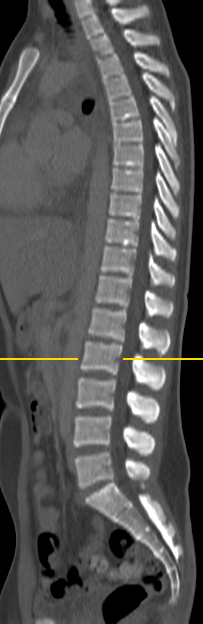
The yellow line on this side view shows where the following axial slice lies.
The line crosses the L2 vertebral body.
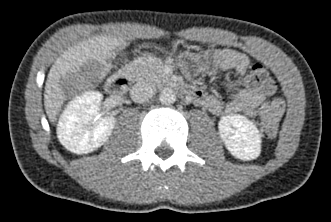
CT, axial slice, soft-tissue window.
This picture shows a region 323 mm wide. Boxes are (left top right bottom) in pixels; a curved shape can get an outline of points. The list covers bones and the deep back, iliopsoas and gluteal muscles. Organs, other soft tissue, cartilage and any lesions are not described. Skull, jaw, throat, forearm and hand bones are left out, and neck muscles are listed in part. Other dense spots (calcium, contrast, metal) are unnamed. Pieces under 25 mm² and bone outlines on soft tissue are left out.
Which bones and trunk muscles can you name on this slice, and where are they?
Structures:
- L2 vertebra: (121 109 203 169)
- Right 10th rib: (36 72 43 83)
- Right 11th rib: (41 116 48 129)
- Left deep back muscles: (169 164 245 202)
- Right deep back muscles: (75 163 160 202)
- Left psoas: (189 110 222 157)
- Right psoas: (109 110 140 151)